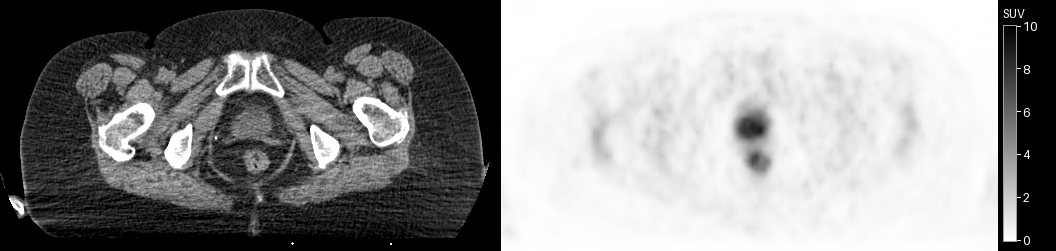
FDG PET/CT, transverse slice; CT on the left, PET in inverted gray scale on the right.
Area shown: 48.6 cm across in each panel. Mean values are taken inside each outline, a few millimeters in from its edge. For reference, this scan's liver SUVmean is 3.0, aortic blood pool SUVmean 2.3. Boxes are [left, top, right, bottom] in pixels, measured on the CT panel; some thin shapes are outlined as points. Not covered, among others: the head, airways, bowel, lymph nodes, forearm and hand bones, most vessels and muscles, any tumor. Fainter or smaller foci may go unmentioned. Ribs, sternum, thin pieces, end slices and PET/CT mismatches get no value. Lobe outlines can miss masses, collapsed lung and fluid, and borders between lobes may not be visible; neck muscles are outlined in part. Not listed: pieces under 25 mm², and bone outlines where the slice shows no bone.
Pelvic level.
Urinary bladder [244, 104, 271, 131] and [232, 124, 238, 132]: peak SUV 8.8 in this picture. Left gluteus maximus, [281, 151, 406, 205], SUVmean 0.7. The right gluteus maximus is at [104, 161, 227, 208], SUVmean 0.7. Left iliopsoas [348, 80, 367, 96]: SUVmean 1.1. Right iliopsoas, [127, 80, 152, 99], SUVmean 1.0. Left pubic bone, [251, 54, 283, 97], SUVmean 1.4. Left ischium [310, 124, 338, 168]: SUVmean 0.8. Right pubic bone, [216, 54, 249, 97], SUVmean 1.1. The right ischium is at [165, 124, 192, 168], SUVmean 0.7. Left femur [352, 97, 408, 146]: SUVmean 0.7. Right femur [99, 102, 155, 160]: SUVmean 0.8.
There is also increased uptake at [247, 150, 267, 170] (peak SUV 7.4 in this picture).